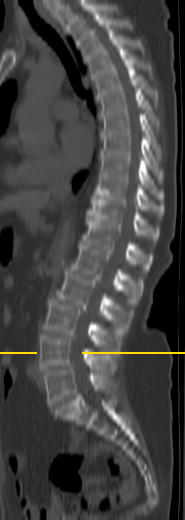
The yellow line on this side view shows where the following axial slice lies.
The slice is at L4.
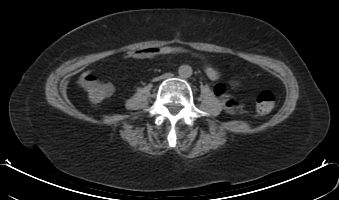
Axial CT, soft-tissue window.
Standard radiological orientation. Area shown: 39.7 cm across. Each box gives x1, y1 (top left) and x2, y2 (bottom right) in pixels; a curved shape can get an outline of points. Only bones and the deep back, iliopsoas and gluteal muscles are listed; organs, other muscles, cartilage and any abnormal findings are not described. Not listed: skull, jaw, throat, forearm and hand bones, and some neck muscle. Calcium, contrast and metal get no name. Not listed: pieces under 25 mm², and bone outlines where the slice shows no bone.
The part of L3 is at x1=168 y1=129 x2=175 y2=146 and x1=158 y1=117 x2=162 y2=124. L4 at x1=148 y1=78 x2=207 y2=127 and x1=155 y1=117 x2=159 y2=124. Left paraspinal muscles at x1=179 y1=123 x2=223 y2=156. Right paraspinal muscles: x1=121 y1=118 x2=166 y2=153. Left psoas muscle: x1=200 y1=87 x2=220 y2=114. Right psoas muscle at x1=127 y1=86 x2=151 y2=109.